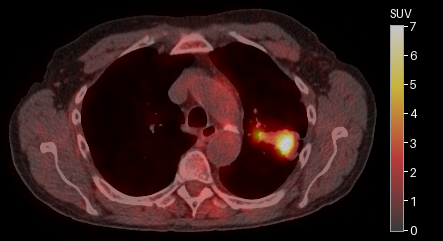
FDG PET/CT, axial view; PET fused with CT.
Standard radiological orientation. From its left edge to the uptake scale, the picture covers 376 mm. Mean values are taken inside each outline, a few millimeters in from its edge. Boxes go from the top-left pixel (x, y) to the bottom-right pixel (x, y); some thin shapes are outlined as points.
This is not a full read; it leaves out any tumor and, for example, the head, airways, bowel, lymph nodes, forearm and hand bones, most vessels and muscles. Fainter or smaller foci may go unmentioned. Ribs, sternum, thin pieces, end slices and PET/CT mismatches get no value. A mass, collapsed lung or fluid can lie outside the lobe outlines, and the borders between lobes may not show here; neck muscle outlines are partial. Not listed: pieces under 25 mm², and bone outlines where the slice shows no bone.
Thoracic level.
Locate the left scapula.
Outline (336, 127) (343, 127) (346, 135) (337, 139) (336, 152) (328, 168) (312, 183) (305, 204) (300, 205) (309, 185) (323, 170) (333, 153) (332, 131).
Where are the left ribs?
At (231, 32) to (266, 53) and (295, 77) to (307, 93) and (307, 106) to (315, 123) and (299, 144) to (309, 168) and outline (212, 180) (216, 188) (224, 194) (245, 200) (258, 200) (278, 192) (283, 193) (274, 203) (263, 207) (233, 207) (214, 191).
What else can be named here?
Right deep back muscles: (156, 201) to (187, 219); SUVmean 1.2
Right ribs: (119, 37) to (149, 56) and (76, 86) to (86, 103) and (73, 111) to (80, 123) and (78, 135) to (89, 157) and outline (177, 174) (178, 186) (150, 205) (110, 199) (94, 182) (94, 177) (97, 177) (121, 194) (146, 197) (170, 186)
Sternum: (172, 32) to (211, 53)
Left deep back muscles: (199, 201) to (230, 219); SUVmean 1.8
Vertebrae (parts of two levels): (179, 151) to (210, 182) and (177, 186) to (187, 194) and (180, 191) to (211, 214) and (157, 197) to (173, 207); SUVmean 1.7
Aorta: (191, 77) to (240, 123) and (207, 131) to (241, 165); SUVmean 1.4
Right lower lobe: outline (171, 172) (174, 172) (172, 179) (164, 187) (152, 193) (137, 196) (125, 193) (144, 184) (155, 183)
Right scapula: outline (46, 142) (52, 142) (55, 145) (59, 169) (66, 179) (78, 188) (95, 213) (87, 211) (80, 193) (61, 177) (53, 154) (41, 150) (41, 144)
Left upper lobe: (211, 44) to (306, 136) and (233, 137) to (295, 176); SUVmean 0.5
Left lower lobe: (221, 164) to (284, 197); SUVmean 0.5
Right upper lobe: (82, 49) to (194, 191); SUVmean 0.4
There is a focus of increased uptake in the left lung field, in or next to the left upper lobe (peak above SUV 7, the top of the scale), at (251, 126) to (294, 158).